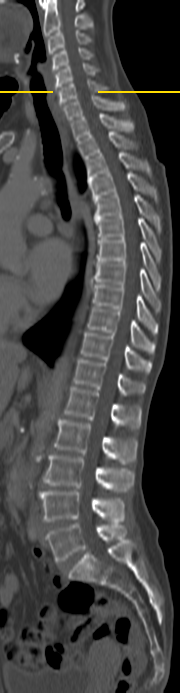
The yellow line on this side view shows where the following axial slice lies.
The line crosses the C6 vertebral body.
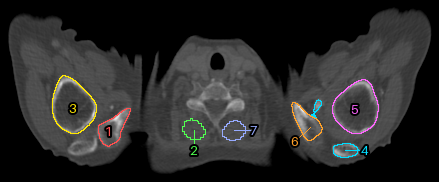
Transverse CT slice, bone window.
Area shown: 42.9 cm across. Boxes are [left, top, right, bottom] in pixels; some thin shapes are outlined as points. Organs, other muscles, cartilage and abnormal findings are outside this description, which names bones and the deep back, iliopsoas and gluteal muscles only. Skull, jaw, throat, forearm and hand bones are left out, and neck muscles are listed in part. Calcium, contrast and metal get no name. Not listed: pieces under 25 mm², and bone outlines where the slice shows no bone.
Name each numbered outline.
1: right clavicle
2: right paraspinal muscles (part)
3: right humerus
4: left scapula
5: left humerus
6: left clavicle
7: left paraspinal muscles (part)
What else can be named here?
C6: outline 213,79 227,88 238,83 239,91 245,94 240,96 236,90 230,90 232,98 229,101 205,99 201,102 213,115 221,114 228,103 244,105 242,110 230,111 219,120 221,131 213,127 206,113 187,105 188,100 196,99 202,93 196,90 190,94 193,83 206,88
Part of C7: [231, 99, 244, 104]
Right scapula: [69, 128, 99, 155]